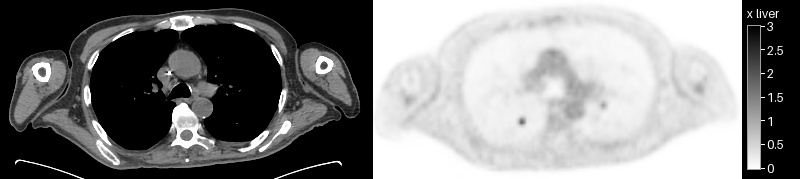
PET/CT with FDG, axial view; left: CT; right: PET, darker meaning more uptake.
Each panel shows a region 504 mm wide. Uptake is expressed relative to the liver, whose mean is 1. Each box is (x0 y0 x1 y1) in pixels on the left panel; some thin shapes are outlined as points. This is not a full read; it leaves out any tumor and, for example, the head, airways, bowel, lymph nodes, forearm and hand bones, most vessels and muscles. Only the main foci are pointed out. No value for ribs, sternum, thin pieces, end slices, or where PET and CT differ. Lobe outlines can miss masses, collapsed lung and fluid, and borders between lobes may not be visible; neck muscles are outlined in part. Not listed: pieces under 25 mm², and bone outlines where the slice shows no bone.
Chest.
Left lower lobe, (204 105 272 141), mean uptake 0.2 times the liver's. Right lower lobe, (102 107 173 149), mean uptake 0.3 times the liver's. The left upper lobe is at (181 26 280 112), mean uptake 0.2 times the liver's. The right upper lobe is at (90 30 176 124), mean uptake 0.2 times the liver's. The aorta is at (170 51 201 76) and (192 97 213 117), mean uptake 0.9 times the liver's. Left deep back muscles, (191 147 214 158), mean uptake 0.5 times the liver's. Right deep back muscles (158 147 183 159): mean uptake 0.5 times the liver's. Left humerus, (315 56 333 73), mean uptake 0.3 times the liver's. Right humerus (32 62 50 81): mean uptake 0.3 times the liver's. The left scapula is at outline 285,121 289,121 289,128 284,133 277,135 263,150 259,150 274,137. The right scapula is at outline 97,140 100,140 116,157 118,163 113,163 103,155 99,150, mean uptake 0.5 times the liver's. Sternum at (168 16 194 29). Vertebra, (171 109 214 148), mean uptake 0.7 times the liver's. The right ribs are at (113 29 132 40) and (87 51 97 68) and (84 86 90 105) and (93 120 111 145). The left ribs are at (234 23 254 31) and (272 45 282 65) and (278 91 285 112) and outline 264,131 267,131 267,134 258,145 248,150 239,150 242,148 247,148 251,142.